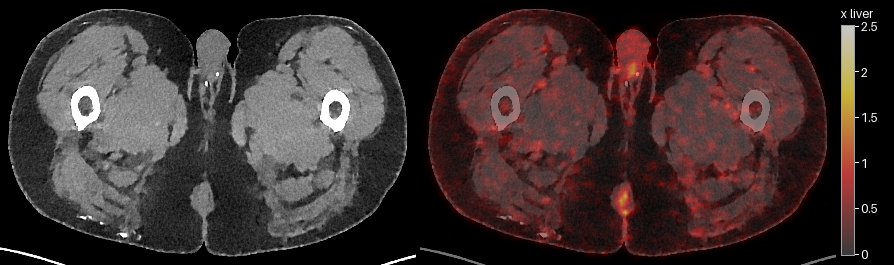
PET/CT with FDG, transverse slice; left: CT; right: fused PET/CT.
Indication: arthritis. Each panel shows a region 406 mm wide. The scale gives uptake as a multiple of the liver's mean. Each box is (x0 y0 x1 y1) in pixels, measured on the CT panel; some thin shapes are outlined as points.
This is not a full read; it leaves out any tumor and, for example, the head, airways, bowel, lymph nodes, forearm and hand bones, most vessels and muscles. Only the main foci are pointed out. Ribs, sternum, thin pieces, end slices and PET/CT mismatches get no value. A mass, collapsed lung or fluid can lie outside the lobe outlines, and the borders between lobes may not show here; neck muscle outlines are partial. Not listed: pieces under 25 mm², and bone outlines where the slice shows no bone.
Upper thighs.
[{"structure": "left gluteus maximus", "location": "outline 342,165 347,165 352,179 345,200 324,217 283,226 285,216 304,209 325,194 334,173", "uptake": "mean uptake 0.3 times the liver's"}, {"structure": "right gluteus maximus", "location": "(57 148 136 218)", "uptake": "mean uptake 0.3 times the liver's"}, {"structure": "left femur", "location": "(321 87 351 131)", "uptake": "mean uptake 0.2 times the liver's"}, {"structure": "right femur", "location": "(71 84 100 129)", "uptake": "mean uptake 0.2 times the liver's"}]